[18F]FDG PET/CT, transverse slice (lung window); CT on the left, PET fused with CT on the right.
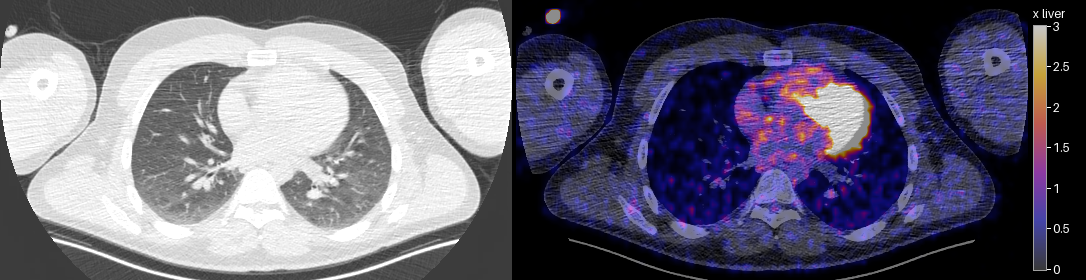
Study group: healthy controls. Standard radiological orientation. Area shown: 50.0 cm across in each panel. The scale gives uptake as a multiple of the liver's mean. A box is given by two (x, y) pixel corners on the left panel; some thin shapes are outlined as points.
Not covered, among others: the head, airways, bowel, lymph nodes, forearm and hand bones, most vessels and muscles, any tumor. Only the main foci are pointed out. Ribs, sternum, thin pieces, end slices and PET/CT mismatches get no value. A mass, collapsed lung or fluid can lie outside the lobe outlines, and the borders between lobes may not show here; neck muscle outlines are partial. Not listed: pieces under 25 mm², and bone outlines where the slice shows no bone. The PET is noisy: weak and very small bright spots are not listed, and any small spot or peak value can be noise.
The slice passes through the chest.
Outlined structures:
Left lower lobe: (281, 156)-(387, 229); mean uptake 0.5 times the liver's
Right lower lobe: (130, 142)-(241, 224); mean uptake 0.5 times the liver's
Right middle lobe: (132, 62)-(238, 155); mean uptake 0.3 times the liver's
Left upper lobe: (319, 70)-(390, 180); mean uptake 0.6 times the liver's
Right upper lobe: (232, 67)-(244, 72)
Myocardium: outline (318, 83) (333, 85) (342, 91) (347, 99) (348, 115) (344, 128) (331, 144) (311, 148) (308, 140) (323, 136) (334, 122) (334, 100) (328, 95) (320, 95) (300, 111) (292, 110) (288, 103); above 3 times the liver's mean, the top of the scale
Left atrium: (238, 123)-(307, 158); mean uptake 0.9 times the liver's
Right atrium: (218, 88)-(251, 131); mean uptake 1.0 times the liver's
Left ventricle: (283, 96)-(334, 139); above 3 times the liver's mean, the top of the scale
Right ventricle: (257, 66)-(319, 102); mean uptake 1.4 times the liver's
Aorta: (272, 161)-(294, 181) and (255, 105)-(275, 123); mean uptake 0.8 times the liver's
Left deep back muscles: (264, 222)-(308, 250); mean uptake 0.3 times the liver's
Right deep back muscles: (208, 220)-(254, 247); mean uptake 0.3 times the liver's
Left humerus: (467, 48)-(493, 75); mean uptake 0.2 times the liver's
Right humerus: (28, 69)-(57, 99); mean uptake 0.2 times the liver's
Left scapula: (389, 205)-(406, 221)
Right scapula: outline (105, 197) (139, 228) (138, 232) (129, 230) (110, 215) (103, 201); mean uptake 0.7 times the liver's
Sternum: (247, 50)-(276, 65)
Vertebra: (238, 169)-(277, 202) and (235, 209)-(283, 225); mean uptake 0.4 times the liver's
Right ribs: outline (155, 82) (156, 85) (143, 108) (139, 121) (136, 124) (132, 124) (138, 102) (147, 88) (150, 88) and (121, 142)-(131, 167) and (127, 188)-(140, 213) and (222, 194)-(237, 215) and (157, 223)-(191, 238)
Left ribs: (368, 92)-(388, 125) and (392, 146)-(400, 170) and (383, 185)-(394, 210) and (279, 197)-(287, 213) and (328, 222)-(367, 241)
A focus of increased uptake lies beside the right arm, where the CT shows air, at (29, 9)-(44, 23); peak above 3 times the liver's mean, the top of the scale. Uptake in or beside an arm can be tracer in a vein, in tubing or on the skin.